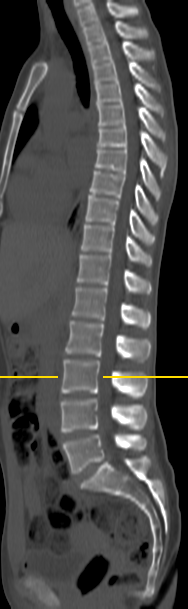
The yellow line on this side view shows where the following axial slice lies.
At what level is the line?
The line crosses the L3 vertebral body.
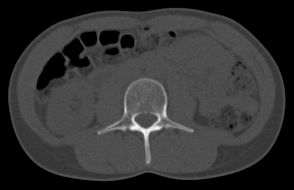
CT, axial slice, bone window.
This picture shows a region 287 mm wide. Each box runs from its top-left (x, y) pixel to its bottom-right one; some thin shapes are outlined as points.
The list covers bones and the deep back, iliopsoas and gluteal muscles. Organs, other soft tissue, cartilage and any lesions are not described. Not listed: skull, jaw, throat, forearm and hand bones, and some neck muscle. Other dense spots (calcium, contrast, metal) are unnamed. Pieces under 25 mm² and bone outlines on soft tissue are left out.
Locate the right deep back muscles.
At (77, 135) to (142, 171).
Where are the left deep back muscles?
At (152, 132) to (213, 169).
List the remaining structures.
L3 vertebra: outline (142, 78) (153, 79) (164, 88) (167, 96) (165, 115) (193, 130) (163, 126) (149, 132) (148, 163) (141, 131) (117, 127) (97, 134) (122, 118) (126, 90) (131, 82)
Right psoas: (97, 82) to (121, 120)
Left psoas: (168, 79) to (193, 120)